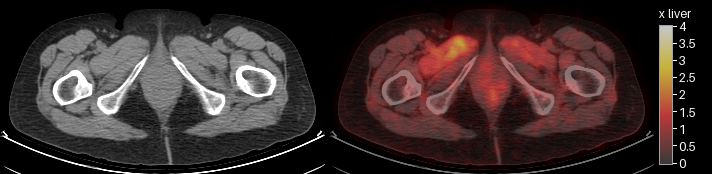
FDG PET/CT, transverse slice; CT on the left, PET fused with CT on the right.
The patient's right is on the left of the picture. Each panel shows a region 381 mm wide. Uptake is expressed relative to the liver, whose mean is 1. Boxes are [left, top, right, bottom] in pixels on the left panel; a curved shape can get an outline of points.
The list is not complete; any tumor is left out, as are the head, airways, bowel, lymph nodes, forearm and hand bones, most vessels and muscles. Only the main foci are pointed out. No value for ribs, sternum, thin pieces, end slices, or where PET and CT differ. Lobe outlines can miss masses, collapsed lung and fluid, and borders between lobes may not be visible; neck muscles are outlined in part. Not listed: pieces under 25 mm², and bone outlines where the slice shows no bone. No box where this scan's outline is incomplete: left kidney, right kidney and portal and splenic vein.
Pelvic level.
Anatomy and uptake:
- Left gluteus maximus: [190, 100, 281, 136]; mean uptake 0.4 times the liver's
- Right gluteus maximus: [44, 107, 143, 139]; mean uptake 0.5 times the liver's
- Left iliopsoas: [231, 53, 244, 66]
- Right iliopsoas: [79, 65, 85, 71]
- Left inferior pubic (ischiopubic) ramus and ischium: outline 171,56 201,86 223,96 223,106 217,113 211,114 207,111 202,97 176,67; mean uptake 0.5 times the liver's
- Right inferior pubic (ischiopubic) ramus and ischium: outline 144,58 143,65 123,93 116,111 110,114 103,112 98,106 98,98 118,89; mean uptake 0.5 times the liver's
- Left femur: [236, 65, 275, 96]; mean uptake 0.3 times the liver's
- Right femur: [53, 70, 91, 104]; mean uptake 0.5 times the liver's
There is increased uptake at [119, 38, 136, 56] (peak uptake 2.5 times the liver's mean).